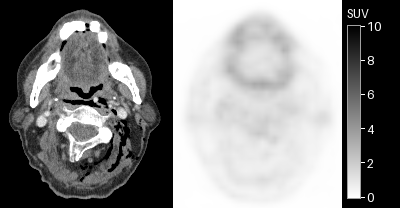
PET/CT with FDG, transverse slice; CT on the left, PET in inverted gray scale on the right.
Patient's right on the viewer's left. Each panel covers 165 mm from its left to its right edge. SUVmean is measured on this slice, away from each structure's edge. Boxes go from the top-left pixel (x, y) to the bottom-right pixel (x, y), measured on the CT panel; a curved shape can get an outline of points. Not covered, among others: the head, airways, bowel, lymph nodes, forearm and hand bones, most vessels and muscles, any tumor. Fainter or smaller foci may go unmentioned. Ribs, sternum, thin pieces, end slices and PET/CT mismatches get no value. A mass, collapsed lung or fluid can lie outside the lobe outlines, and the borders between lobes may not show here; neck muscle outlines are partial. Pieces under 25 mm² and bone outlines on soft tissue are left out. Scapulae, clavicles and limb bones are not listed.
Level of the upper cervical spine.
The cervical vertebrae (parts of two levels) are at (57, 106) to (105, 131) and (99, 127) to (110, 139) and (68, 134) to (109, 160), SUVmean about 1.5.
A focus of increased uptake lies at the level of the upper neck, near the midline, in front of the spine, at (71, 81) to (101, 88); peak SUV 3.4 in this picture. Focal uptake at the level of the upper neck, over 4 cm in front of the spine, at (60, 28) to (69, 45): peak SUV 3.2 in this picture. A focus of increased uptake lies at the level of the upper neck, right of the midline, in front of the spine, at (55, 66) to (61, 72); peak SUV 3.0 in this picture.